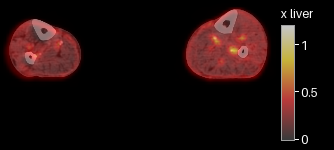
[18F]FDG PET/CT, transverse slice; PET fused with CT.
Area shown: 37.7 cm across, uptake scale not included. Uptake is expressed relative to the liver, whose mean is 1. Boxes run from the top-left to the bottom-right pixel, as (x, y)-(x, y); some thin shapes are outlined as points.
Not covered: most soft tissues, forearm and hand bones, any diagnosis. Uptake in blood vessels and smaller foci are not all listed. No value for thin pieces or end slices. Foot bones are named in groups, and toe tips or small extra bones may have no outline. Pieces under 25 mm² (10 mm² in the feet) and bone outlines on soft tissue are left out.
The slice passes through the lower legs.
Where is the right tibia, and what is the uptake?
At (32, 19)-(55, 40); mean uptake 0.2 times the liver's.
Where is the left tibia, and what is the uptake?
At (215, 9)-(237, 33); mean uptake 0.1 times the liver's.
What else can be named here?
Left fibula: (238, 46)-(247, 57)
Right fibula: (25, 52)-(35, 63)